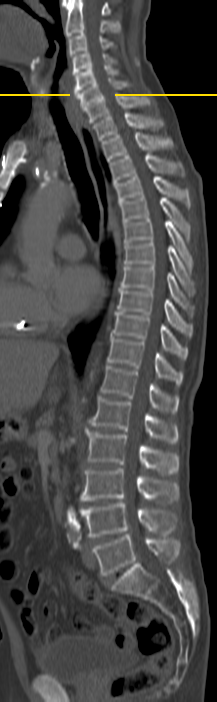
The yellow line on this side view shows where the following axial slice lies.
The line crosses the C6 vertebral body.
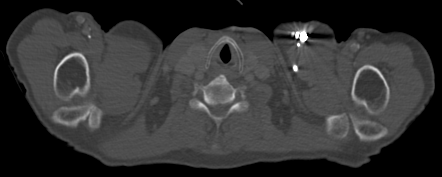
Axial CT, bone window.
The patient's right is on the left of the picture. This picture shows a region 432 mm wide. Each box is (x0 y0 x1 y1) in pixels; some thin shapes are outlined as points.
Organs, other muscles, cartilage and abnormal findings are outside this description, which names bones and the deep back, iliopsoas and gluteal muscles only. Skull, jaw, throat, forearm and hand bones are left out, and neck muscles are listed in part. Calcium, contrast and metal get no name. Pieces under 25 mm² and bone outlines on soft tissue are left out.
C6: (193 74 246 103). Part of C7 at (190 99 209 113) and (228 101 247 112) and (213 116 221 123). Left clavicle at (327 114 348 136). The right clavicle is at (88 105 101 127). Left humerus: (352 64 389 115). Right humerus: (53 52 89 102). Left scapula at (349 110 386 139). Right scapula at (53 97 92 125). Left paraspinal muscles (part) at (225 117 252 146). The right paraspinal muscles (part) are at (179 116 207 143).